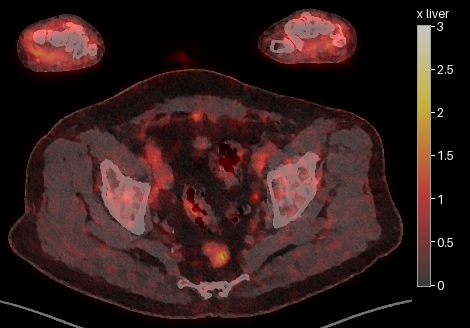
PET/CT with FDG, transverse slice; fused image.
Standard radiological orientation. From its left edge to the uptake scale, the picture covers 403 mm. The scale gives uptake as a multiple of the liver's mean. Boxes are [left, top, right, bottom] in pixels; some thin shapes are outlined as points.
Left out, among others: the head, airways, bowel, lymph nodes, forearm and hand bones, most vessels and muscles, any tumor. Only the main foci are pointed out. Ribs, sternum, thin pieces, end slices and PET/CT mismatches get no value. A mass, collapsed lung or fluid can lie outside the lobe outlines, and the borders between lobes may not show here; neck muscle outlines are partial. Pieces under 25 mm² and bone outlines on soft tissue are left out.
The slice passes through the pelvis.
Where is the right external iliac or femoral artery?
At [146, 145, 160, 167].
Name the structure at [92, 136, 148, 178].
Right iliopsoas, mean uptake 0.3 times the liver's.
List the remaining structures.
Right external iliac vein: [155, 159, 173, 187]; mean uptake 0.8 times the liver's
Left ilium and acetabulum: [267, 153, 318, 228]; mean uptake 0.5 times the liver's
Left iliopsoas: [270, 125, 325, 164]; mean uptake 0.2 times the liver's
Sacrum: outline 241,275 247,275 247,280 245,278 234,283 226,297 219,295 221,288 213,288 209,297 204,300 192,286 178,285 179,279 186,279 193,284 218,284 233,281
Right gluteus medius: [44, 159, 89, 232]; mean uptake 0.2 times the liver's
Left external iliac or femoral artery: [264, 142, 276, 153]
Left gluteus medius: outline 354,151 363,154 365,159 360,187 368,202 368,210 339,229 301,240 298,231 319,219 335,197 343,175 344,158; mean uptake 0.2 times the liver's
Left gluteus minimus: outline 331,151 339,154 336,183 316,215 303,220 303,214 323,181 327,154; mean uptake 0.3 times the liver's
Right ilium: [101, 160, 151, 234]; mean uptake 0.5 times the liver's
Left external iliac or femoral vein: [252, 147, 268, 170]; mean uptake 1.0 times the liver's
Left gluteus maximus: outline 369,210 376,232 365,246 277,289 268,292 252,289 255,279 278,259 297,248 323,241; mean uptake 0.3 times the liver's
Right gluteus minimus: outline 80,159 88,165 92,189 117,227 93,217 75,187 73,168; mean uptake 0.2 times the liver's
Right gluteus maximus: outline 46,214 73,235 159,271 174,285 179,298 158,300 90,274 53,255 41,241 40,224; mean uptake 0.3 times the liver's
Urinary bladder: [193, 137, 210, 149]